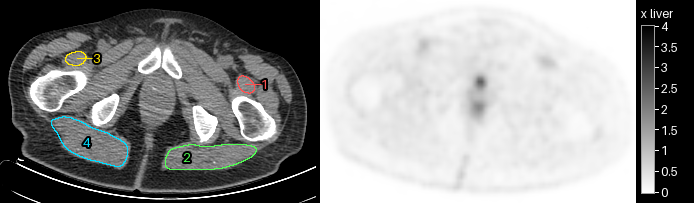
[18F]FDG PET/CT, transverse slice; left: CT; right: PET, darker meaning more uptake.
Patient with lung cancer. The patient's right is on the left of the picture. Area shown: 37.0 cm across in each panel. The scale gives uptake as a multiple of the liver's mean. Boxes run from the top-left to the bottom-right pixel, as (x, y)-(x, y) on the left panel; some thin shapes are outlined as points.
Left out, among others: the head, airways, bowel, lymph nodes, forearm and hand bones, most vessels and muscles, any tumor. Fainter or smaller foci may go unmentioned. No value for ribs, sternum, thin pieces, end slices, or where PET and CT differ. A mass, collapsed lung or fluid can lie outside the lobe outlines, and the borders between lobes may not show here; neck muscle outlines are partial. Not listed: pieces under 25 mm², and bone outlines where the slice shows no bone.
Pelvis.
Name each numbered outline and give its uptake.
1: left iliopsoas muscle, about 0.3 x liver
2: left gluteus maximus, about 0.3 x liver
3: right iliopsoas muscle, about 0.4 x liver
4: right gluteus maximus, about 0.3 x liver
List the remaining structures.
Left ischium: (193, 105)-(217, 141); about 0.3 x liver
Left body of the pubic bone: (162, 47)-(181, 78); about 0.5 x liver
Right ischium: (92, 94)-(118, 125); about 0.4 x liver
Right pubis: (138, 48)-(160, 73); about 0.6 x liver
Left femur: (232, 96)-(275, 140); about 0.1 x liver
Right femur: (30, 70)-(86, 110); about 0.2 x liver
Further areas of uptake in the abdomen or pelvis: (157, 79)-(163, 85); up to 2.5 x liver.